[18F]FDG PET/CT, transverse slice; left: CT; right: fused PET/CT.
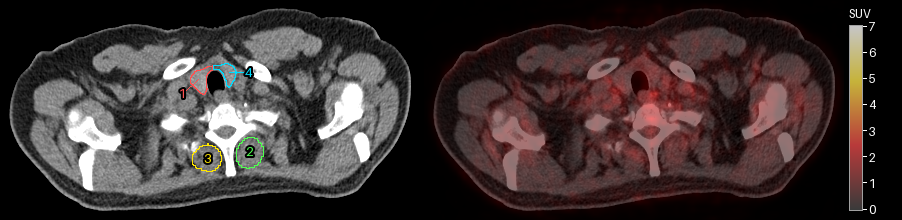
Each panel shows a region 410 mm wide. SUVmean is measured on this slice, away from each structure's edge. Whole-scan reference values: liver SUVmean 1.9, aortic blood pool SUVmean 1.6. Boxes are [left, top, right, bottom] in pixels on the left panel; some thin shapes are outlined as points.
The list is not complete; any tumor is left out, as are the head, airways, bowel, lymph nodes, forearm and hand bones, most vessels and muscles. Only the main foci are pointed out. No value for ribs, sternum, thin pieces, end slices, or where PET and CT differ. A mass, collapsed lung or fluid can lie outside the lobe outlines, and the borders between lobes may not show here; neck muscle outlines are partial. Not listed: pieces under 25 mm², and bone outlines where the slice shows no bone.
Lower neck and top of the chest.
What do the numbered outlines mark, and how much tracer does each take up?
1: right thyroid lobe, SUVmean 1.0, below the liver
2: left deep back muscles, SUVmean 0.8
3: right deep back muscles, SUVmean 0.9
4: left thyroid lobe
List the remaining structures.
Left clavicle: [245, 61, 270, 81]; SUVmean 0.6
Right clavicle: [163, 58, 194, 79]; SUVmean 0.6
Left humerus: [338, 83, 363, 106]; SUVmean 0.9
Right humerus: [68, 109, 82, 123]
Left scapula: outline 337,102 346,107 363,107 360,117 350,125 353,133 362,133 368,140 369,154 363,161 348,131 339,131 329,137 319,134 319,130 333,119; SUVmean 0.9
Right scapula: [67, 116, 120, 189]; SUVmean 0.8
Vertebrae (parts of two levels): outline 221,105 231,106 242,123 254,123 261,128 247,131 235,142 232,148 235,173 229,176 224,152 206,136 211,131 222,140 228,140 236,131 235,126 229,124 209,127 213,111 and [192, 142, 198, 150]; SUVmean 1.5
Right rib: [162, 115, 185, 130]
Left rib: [251, 111, 277, 125]